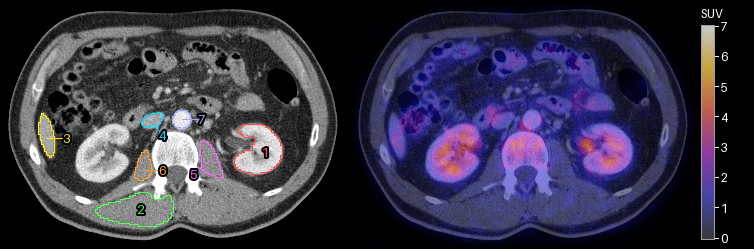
18F-FDG PET/CT, transverse slice; CT on the left, PET fused with CT on the right.
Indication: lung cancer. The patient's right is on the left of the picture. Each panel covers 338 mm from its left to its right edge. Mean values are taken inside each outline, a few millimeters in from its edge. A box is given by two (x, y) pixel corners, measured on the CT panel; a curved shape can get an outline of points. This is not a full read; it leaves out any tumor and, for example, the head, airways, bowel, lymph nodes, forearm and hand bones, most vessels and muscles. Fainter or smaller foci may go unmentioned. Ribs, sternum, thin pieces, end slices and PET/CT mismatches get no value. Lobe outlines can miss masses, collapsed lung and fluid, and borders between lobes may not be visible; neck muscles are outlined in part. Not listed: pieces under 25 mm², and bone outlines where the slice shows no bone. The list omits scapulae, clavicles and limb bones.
Abdominal level.
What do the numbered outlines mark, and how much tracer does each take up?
1: left kidney, SUVmean 2.9
2: right deep back muscles, SUVmean 0.7
3: liver, SUVmean 2.0
4: inferior vena cava, SUVmean 1.7
5: left psoas, SUVmean 1.0
6: right psoas, SUVmean 0.9
7: aorta, SUVmean 2.0
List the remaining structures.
Right kidney: (75, 124)-(128, 181); SUVmean 3.1
Left deep back muscles: (184, 187)-(257, 221); SUVmean 0.8
Vertebra: (151, 132)-(202, 198) and (132, 184)-(145, 189); SUVmean 2.7
Right ribs: (29, 145)-(39, 163) and (75, 196)-(88, 203)
Left ribs: (311, 124)-(317, 144) and (266, 188)-(280, 194)
On PET there is increased uptake at (233, 141)-(240, 149), in or next to the left kidney (peak SUV 4.6 in this picture). Increased uptake in or close to the right kidney lies at (89, 145)-(98, 153) and (95, 164)-(108, 172); highest among them: peak SUV 4.5 in this picture.